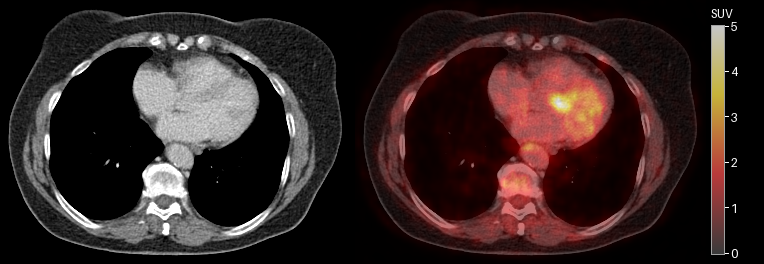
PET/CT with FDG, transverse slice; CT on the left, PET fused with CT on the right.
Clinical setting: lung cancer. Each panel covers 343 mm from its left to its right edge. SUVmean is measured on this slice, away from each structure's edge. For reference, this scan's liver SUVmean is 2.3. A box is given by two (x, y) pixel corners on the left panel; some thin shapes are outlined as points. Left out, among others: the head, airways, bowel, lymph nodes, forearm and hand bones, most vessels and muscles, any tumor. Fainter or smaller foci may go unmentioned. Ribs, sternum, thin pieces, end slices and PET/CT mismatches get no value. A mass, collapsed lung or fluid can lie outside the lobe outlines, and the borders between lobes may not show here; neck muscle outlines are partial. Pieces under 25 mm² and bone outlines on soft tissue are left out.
Chest.
Structures:
- Lower lobe of the left lung: (188, 128)-(287, 224); mean SUV 0.4, well below the liver
- Lower lobe of the right lung: (50, 99)-(161, 218); mean SUV 0.3, well below the liver
- Middle lobe of the right lung: (61, 48)-(150, 115); mean SUV 0.3, well below the liver
- Upper lobe of the left lung: outline (234, 56) (260, 70) (269, 80) (283, 105) (287, 130) (275, 127) (251, 130) (261, 107) (261, 93) (250, 71); mean SUV 0.3, well below the liver
- Heart muscle: outline (233, 76) (246, 77) (257, 85) (260, 106) (254, 123) (240, 138) (226, 144) (214, 143) (211, 137) (229, 133) (247, 115) (250, 106) (248, 91) (243, 86) (233, 86) (209, 99) (193, 95) (193, 91); mean SUV 1.8, below the liver
- Left atrium: (158, 111)-(210, 141); mean SUV 1.4, below the liver
- Right atrium: (131, 67)-(177, 116); mean SUV 1.3, below the liver
- Left ventricle: (185, 87)-(249, 136); mean SUV 2.6, similar to the liver
- Right ventricle: (168, 56)-(235, 92); mean SUV 1.2, below the liver
- Aorta: (167, 144)-(193, 169); mean SUV 1.5, below the liver
- Left paraspinal muscles: (171, 217)-(209, 241); mean SUV 0.9
- Right paraspinal muscles: (116, 216)-(160, 238); mean SUV 1.0
- Sternum: (178, 44)-(186, 49)
- Vertebrae (parts of three levels): (150, 164)-(181, 176) and (145, 180)-(183, 196) and (147, 207)-(181, 218) and (164, 222)-(167, 233)
- Right ribs: (71, 62)-(89, 75) and (48, 93)-(60, 112) and (45, 134)-(49, 158) and (141, 191)-(147, 204) and outline (56, 193) (60, 194) (68, 205) (86, 217) (88, 221) (100, 225) (100, 227) (85, 226) (77, 221) (62, 206)
- Left ribs: (270, 79)-(284, 95) and (287, 114)-(294, 136) and (281, 157)-(289, 186) and (181, 193)-(187, 208) and (225, 211)-(267, 235)